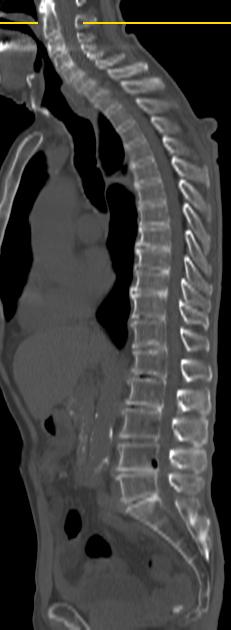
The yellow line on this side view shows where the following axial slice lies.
The line runs through the body of C2.
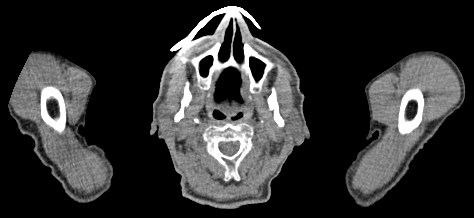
Axial CT, soft-tissue window.
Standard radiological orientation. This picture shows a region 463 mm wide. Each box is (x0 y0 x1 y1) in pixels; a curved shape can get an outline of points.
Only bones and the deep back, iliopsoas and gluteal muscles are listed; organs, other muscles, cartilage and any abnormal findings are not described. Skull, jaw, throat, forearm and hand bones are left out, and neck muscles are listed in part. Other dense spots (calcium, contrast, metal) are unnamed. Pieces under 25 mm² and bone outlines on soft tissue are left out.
[{"structure": "C2", "location": "(204 125 252 179)"}, {"structure": "left humerus", "location": "(398 87 423 134)"}, {"structure": "right humerus", "location": "(41 86 65 132)"}]